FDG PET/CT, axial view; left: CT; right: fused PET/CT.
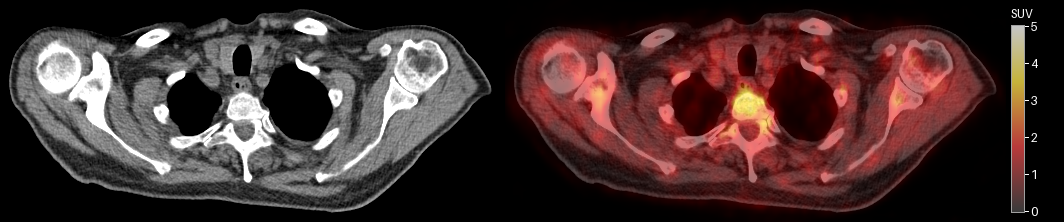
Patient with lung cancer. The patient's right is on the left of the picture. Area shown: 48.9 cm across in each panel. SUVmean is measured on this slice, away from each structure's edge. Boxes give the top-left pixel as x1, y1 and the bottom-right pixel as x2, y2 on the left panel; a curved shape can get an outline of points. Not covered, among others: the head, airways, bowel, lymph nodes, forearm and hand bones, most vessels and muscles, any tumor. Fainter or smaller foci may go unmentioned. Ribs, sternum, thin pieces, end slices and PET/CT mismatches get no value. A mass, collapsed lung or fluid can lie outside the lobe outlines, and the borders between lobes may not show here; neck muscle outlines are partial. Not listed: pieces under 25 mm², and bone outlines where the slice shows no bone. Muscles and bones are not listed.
Lower neck and top of the chest.
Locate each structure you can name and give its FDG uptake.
Anatomy and uptake:
- Upper lobe of the left lung: x1=264 y1=67 x2=329 y2=139; mean SUV 0.5
- Upper lobe of the right lung: x1=169 y1=75 x2=220 y2=134; mean SUV 0.7
- Left lobe of the thyroid: x1=251 y1=40 x2=264 y2=64
- Right lobe of the thyroid: x1=220 y1=36 x2=240 y2=73; mean SUV 1.2
A focus of increased uptake lies in the lower neck or upper chest, near the midline, next to the spine, at x1=235 y1=90 x2=243 y2=94; SUV up to 3.7 here. Uptake next to a vertebra can come from degenerative change or muscle, though infection, inflammation or a tumor can look alike.